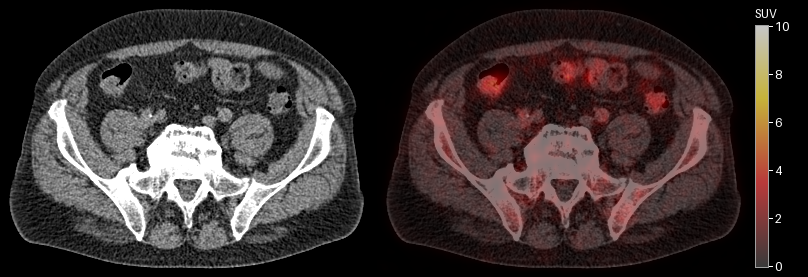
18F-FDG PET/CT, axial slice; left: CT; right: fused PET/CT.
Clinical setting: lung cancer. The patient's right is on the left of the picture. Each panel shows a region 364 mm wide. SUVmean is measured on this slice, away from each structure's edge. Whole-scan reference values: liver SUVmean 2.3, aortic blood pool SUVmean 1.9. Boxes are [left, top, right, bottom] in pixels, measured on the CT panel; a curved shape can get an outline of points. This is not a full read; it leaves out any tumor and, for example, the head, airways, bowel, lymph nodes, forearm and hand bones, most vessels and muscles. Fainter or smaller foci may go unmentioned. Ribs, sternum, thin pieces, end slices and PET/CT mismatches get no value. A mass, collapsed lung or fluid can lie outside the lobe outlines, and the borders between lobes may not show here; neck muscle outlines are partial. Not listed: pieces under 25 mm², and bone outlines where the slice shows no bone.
The slice passes through the pelvis.
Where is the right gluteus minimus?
Outline 47,123 54,128 58,148 74,170 64,167 53,154 47,139.
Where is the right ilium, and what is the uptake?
Outline 56,100 65,100 63,110 72,137 89,167 104,178 114,178 123,171 120,175 123,183 143,209 145,230 142,239 136,239 127,227 123,214 109,195 62,153 58,145 58,128 49,114 50,106; SUVmean 1.2.
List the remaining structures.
Left ilium: outline 318,106 332,115 328,154 317,165 293,177 273,193 257,209 245,233 236,240 230,225 236,206 246,196 252,181 277,183 303,160 315,136; SUVmean 1.6
Right iliac artery: [141, 109, 151, 126]
Left deep back muscles: [195, 209, 226, 247]; SUVmean 0.6
Sacrum: [121, 149, 248, 219]; SUVmean 1.1
Left gluteus medius: outline 336,143 342,144 343,171 339,187 329,199 275,224 256,222 259,212 276,195 319,169 329,159; SUVmean 0.6
Vertebra: [164, 128, 215, 151]
Right deep back muscles: [149, 208, 182, 247]; SUVmean 0.6
Left gluteus maximus: [261, 229, 286, 239]
Left iliac artery: [218, 109, 232, 122]
Right gluteus medius: [32, 146, 120, 219]; SUVmean 0.6
Left iliacus: outline 307,115 314,120 314,136 305,156 280,176 271,180 259,179 258,175 293,142 301,121; SUVmean 0.6
Left psoas: [229, 115, 271, 160]; SUVmean 0.8
Left iliac vein: [203, 116, 215, 126]
Right gluteus maximus: [70, 218, 125, 244]; SUVmean 0.5
Right iliopsoas: [69, 111, 140, 174]; SUVmean 0.6